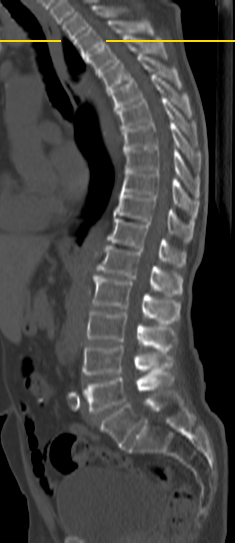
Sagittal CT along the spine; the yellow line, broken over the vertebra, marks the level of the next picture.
The slice is at T3.
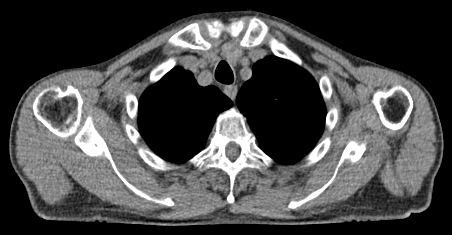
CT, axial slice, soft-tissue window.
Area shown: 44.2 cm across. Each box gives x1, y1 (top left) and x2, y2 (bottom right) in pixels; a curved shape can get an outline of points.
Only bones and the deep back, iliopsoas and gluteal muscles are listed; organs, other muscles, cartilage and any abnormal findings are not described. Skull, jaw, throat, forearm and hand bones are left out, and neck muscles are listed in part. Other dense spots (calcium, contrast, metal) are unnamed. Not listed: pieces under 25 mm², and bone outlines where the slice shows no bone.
Anatomy:
- T3 vertebra: x1=215 y1=113 x2=249 y2=144
- Part of T4: outline 220,145 223,145 223,154 230,162 240,157 241,145 245,145 246,152 262,162 265,169 243,166 234,175 230,186 230,175 222,167 200,167 206,159 217,154 and x1=227 y1=192 x2=232 y2=201
- Left 1st rib: x1=272 y1=42 x2=300 y2=64
- Left 2nd rib: x1=320 y1=78 x2=331 y2=98
- Left 3rd rib: x1=326 y1=110 x2=336 y2=129
- Left 4th rib: x1=307 y1=139 x2=328 y2=163 and x1=249 y1=138 x2=269 y2=162
- Right 1st rib: x1=150 y1=61 x2=174 y2=81
- Right 2nd rib: x1=127 y1=96 x2=137 y2=117
- Right 3rd rib: x1=127 y1=125 x2=139 y2=143
- Right 4th rib: x1=140 y1=150 x2=171 y2=169 and x1=190 y1=139 x2=215 y2=164
- Sternum: x1=204 y1=22 x2=222 y2=36 and x1=228 y1=20 x2=246 y2=33
- Left clavicle: x1=241 y1=19 x2=269 y2=46
- Right clavicle: x1=168 y1=23 x2=209 y2=49
- Left humerus: x1=373 y1=85 x2=412 y2=129
- Right humerus: x1=33 y1=87 x2=82 y2=137
- Left scapula: outline 354,139 365,143 359,158 353,163 345,161 333,179 314,198 291,207 292,201 306,198 332,177 345,148
- Right scapula: outline 89,117 121,175 150,198 169,198 170,205 140,196 121,179 105,157 93,157 75,142 75,135
- Left deep back muscles: x1=237 y1=168 x2=268 y2=194
- Right deep back muscles: x1=193 y1=168 x2=228 y2=198